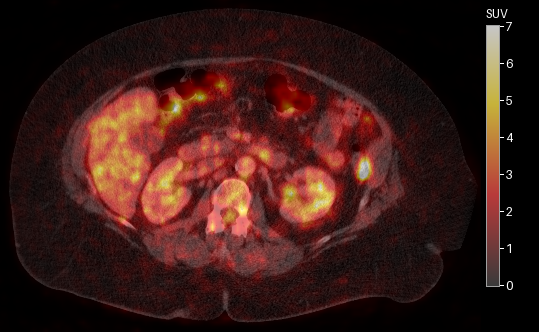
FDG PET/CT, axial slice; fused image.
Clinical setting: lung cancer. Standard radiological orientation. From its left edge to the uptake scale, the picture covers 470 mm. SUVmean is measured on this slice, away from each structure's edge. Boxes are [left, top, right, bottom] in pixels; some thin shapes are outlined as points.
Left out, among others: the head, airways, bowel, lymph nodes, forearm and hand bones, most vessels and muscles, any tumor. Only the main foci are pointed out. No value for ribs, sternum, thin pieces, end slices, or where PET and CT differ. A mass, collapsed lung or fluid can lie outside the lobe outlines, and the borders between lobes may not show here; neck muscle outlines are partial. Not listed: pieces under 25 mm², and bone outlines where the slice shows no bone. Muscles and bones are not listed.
Abdominal level.
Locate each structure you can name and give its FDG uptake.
| Structure | Location | Uptake |
|---|---|---|
| gallbladder | [129, 124, 162, 152] | SUVmean 2.1 |
| left kidney | [280, 167, 334, 221] | SUVmean 3.8 |
| right kidney | [141, 157, 191, 223] | SUVmean 3.3 |
| liver | [89, 87, 156, 218] | SUVmean 3.4 away from the focus |
| pancreas | [200, 134, 234, 155] | SUVmean 2.4 |
| aorta | [235, 156, 254, 175] | SUVmean 3.1 |
| inferior vena cava | [200, 157, 223, 170] | SUVmean 2.1 |
On PET there is increased uptake at [286, 189, 294, 198] and [312, 182, 329, 209], in or next to the left kidney (brightest of these: peak SUV 6.8 in this picture). Increased uptake in or close to the right kidney lies at [160, 174, 171, 187]; peak SUV 5.7 in this picture.
A focus of increased uptake lies over the liver, at [133, 173, 138, 178]; peak SUV 5.6 in this picture.
There is increased uptake outside the named organs at [358, 159, 369, 179] (peak above SUV 7, the top of the scale). Uptake is also increased at [170, 101, 180, 114] and [196, 94, 204, 99] (highest among them: peak above SUV 7, the top of the scale).